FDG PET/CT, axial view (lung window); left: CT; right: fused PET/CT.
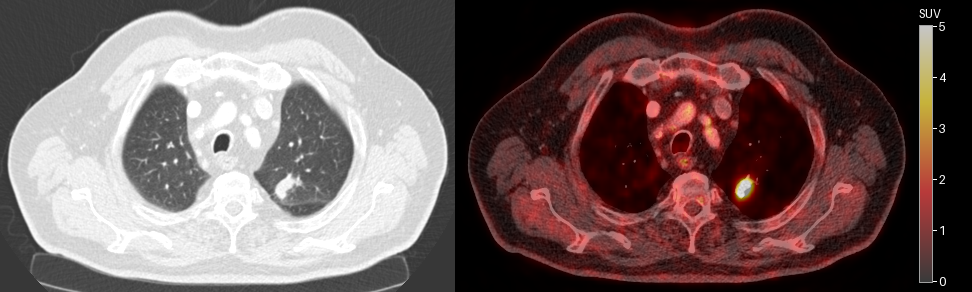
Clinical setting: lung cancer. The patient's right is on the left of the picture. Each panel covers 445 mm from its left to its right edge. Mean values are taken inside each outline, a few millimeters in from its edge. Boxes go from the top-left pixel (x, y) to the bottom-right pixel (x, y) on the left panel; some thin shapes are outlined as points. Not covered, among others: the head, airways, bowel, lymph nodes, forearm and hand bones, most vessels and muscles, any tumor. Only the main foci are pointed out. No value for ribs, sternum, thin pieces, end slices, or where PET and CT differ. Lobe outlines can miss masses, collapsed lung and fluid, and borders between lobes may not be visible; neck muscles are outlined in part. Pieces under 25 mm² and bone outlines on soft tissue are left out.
The slice passes through the chest.
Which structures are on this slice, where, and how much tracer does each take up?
Anatomy and uptake:
- Left lower lobe: (284, 202) to (326, 216)
- Left upper lobe: (254, 82) to (353, 210); SUVmean about 0.5
- Right upper lobe: (121, 85) to (208, 212); SUVmean about 0.6
- Left deep back muscles: (240, 223) to (271, 253); SUVmean about 0.9
- Right deep back muscles: (190, 222) to (226, 250); SUVmean about 0.9
- Left scapula: outline (379, 183) (390, 184) (392, 189) (379, 193) (372, 210) (349, 232) (346, 241) (353, 246) (350, 250) (340, 252) (317, 245) (296, 249) (306, 238) (329, 240) (346, 232) (370, 209) (374, 188); SUVmean about 1.5
- Right scapula: outline (81, 188) (88, 189) (96, 212) (114, 226) (127, 232) (159, 233) (169, 240) (169, 247) (143, 234) (138, 239) (132, 238) (122, 251) (109, 250) (116, 240) (116, 233) (95, 215) (85, 199) (73, 198) (72, 192); SUVmean about 1.4
- Sternum: (201, 53) to (260, 82)
- Vertebrae (parts of two levels): (215, 171) to (247, 187) and outline (247, 185) (250, 209) (257, 216) (241, 225) (235, 234) (235, 250) (231, 252) (231, 234) (221, 221) (208, 218) (199, 223) (196, 219) (213, 210) (218, 203) (219, 191) (238, 190); SUVmean about 1.5
- Right ribs: (164, 60) to (184, 84) and outline (150, 71) (153, 76) (139, 104) (132, 112) (125, 130) (116, 137) (113, 144) (126, 106) (143, 77) and (200, 195) to (213, 206) and (135, 206) to (185, 224)
- Left ribs: (270, 63) to (289, 88) and (298, 69) to (328, 98) and (349, 111) to (365, 155) and outline (351, 185) (354, 187) (345, 204) (325, 224) (308, 232) (284, 228) (284, 222) (302, 222) (319, 216) and (253, 190) to (259, 201)
A focus of increased uptake lies in the left lung field, in or next to the left upper lobe, at (278, 179) to (292, 197); peak over SUV 5, where the scale ends.